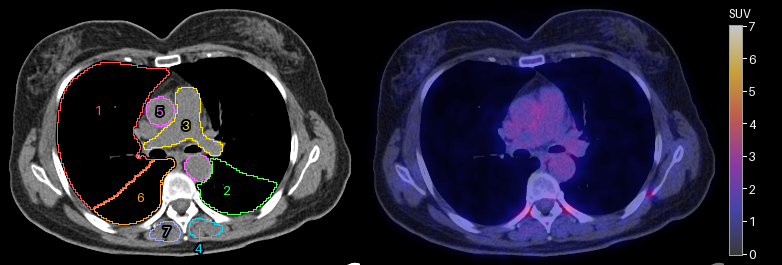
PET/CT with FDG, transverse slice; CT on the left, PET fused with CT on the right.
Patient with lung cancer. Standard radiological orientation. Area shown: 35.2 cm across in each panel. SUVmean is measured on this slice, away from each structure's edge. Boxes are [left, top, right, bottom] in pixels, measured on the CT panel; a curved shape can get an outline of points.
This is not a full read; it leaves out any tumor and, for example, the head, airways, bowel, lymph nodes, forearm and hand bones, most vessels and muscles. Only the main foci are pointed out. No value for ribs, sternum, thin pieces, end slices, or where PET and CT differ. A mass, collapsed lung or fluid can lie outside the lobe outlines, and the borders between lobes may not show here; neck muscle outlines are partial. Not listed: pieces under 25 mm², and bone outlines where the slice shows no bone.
Thoracic level.
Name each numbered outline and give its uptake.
1: upper lobe of the right lung, mean SUV 0.5
2: lower lobe of the left lung, mean SUV 0.7
3: pulmonary artery, mean SUV 2.0
4: left paraspinal muscles, mean SUV 1.3
5: aorta, mean SUV 2.1
6: lower lobe of the right lung, mean SUV 0.7
7: right paraspinal muscles, mean SUV 1.6
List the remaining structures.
Upper lobe of the left lung: [174, 58, 290, 183]; mean SUV 0.5
Left scapula: [291, 146, 319, 191]
Right scapula: [32, 165, 59, 192]
Sternum: [155, 54, 180, 66]
Vertebrae (parts of two levels): [164, 176, 194, 200] and [187, 204, 196, 212] and [167, 207, 176, 214] and [169, 212, 194, 231]
Right ribs: [57, 73, 76, 101] and [53, 152, 69, 195] and [146, 198, 166, 228] and [86, 213, 114, 232]
Left ribs: [271, 76, 285, 100] and [291, 135, 296, 163] and [257, 192, 280, 218] and [195, 193, 226, 222]